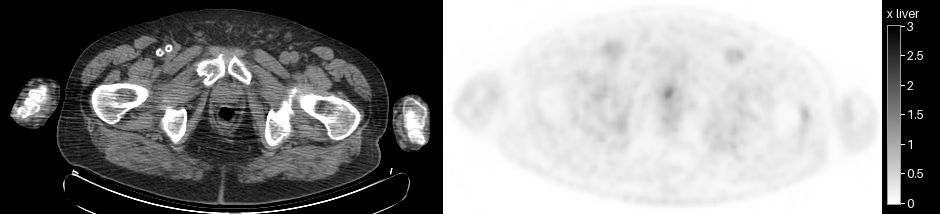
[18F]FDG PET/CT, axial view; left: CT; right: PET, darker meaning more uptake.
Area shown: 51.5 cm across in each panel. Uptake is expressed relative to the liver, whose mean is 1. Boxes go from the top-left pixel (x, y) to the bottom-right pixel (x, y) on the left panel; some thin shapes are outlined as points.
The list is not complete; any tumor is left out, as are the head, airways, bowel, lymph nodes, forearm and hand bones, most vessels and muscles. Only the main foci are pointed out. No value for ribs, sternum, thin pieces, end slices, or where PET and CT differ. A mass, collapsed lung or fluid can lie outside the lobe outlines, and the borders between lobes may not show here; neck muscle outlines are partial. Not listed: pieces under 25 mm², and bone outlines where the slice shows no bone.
Pelvic level.
| Structure | Location | Uptake |
|---|---|---|
| left femoral artery | (291, 52) to (298, 60) | - |
| left femoral vein | (280, 53) to (289, 61) | - |
| left gluteus maximus | (240, 142) to (357, 182) | mean uptake 0.2 times the liver's |
| right gluteus maximus | (91, 125) to (203, 179) | mean uptake 0.2 times the liver's |
| left iliopsoas | (304, 66) to (330, 91) | mean uptake 0.3 times the liver's |
| right iliopsoas | (129, 58) to (153, 79) | mean uptake 0.3 times the liver's |
| left ischium | (265, 106) to (291, 145) | mean uptake 0.5 times the liver's |
| left pubic bone | (228, 54) to (250, 83) | mean uptake 0.5 times the liver's |
| right ischium | (162, 109) to (186, 142) | mean uptake 0.6 times the liver's |
| right pubic bone | (197, 54) to (224, 85) | mean uptake 0.4 times the liver's |
| left femur | (297, 92) to (359, 139) and (287, 88) to (296, 104) | mean uptake 0.2 times the liver's |
| right femur | (92, 83) to (147, 123) | mean uptake 0.2 times the liver's |